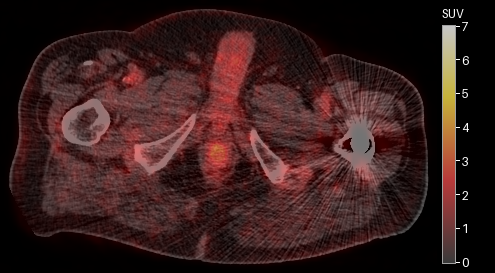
FDG PET/CT, transverse slice; PET fused with CT.
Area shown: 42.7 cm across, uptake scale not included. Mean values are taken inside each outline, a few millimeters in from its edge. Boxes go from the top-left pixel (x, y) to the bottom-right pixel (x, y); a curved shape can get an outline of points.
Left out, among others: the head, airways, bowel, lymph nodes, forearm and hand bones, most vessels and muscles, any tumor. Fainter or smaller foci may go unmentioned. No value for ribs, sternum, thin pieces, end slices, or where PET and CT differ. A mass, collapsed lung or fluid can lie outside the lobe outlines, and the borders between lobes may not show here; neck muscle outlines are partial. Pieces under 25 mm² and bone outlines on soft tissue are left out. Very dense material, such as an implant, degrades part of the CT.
Pelvis.
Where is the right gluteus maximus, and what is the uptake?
At (49, 156) to (192, 230); SUVmean about 0.7.
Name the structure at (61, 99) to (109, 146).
Right femur, SUVmean about 0.6.
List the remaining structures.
Left gluteus maximus: (233, 188) to (369, 244); SUVmean about 0.7
Right inferior pubic (ischiopubic) ramus and ischium: outline (192, 114) (196, 114) (194, 124) (165, 166) (147, 172) (135, 160) (135, 145) (168, 136); SUVmean about 1.1
Left femur: (335, 123) to (374, 168); SUVmean about 0.2
Right iliopsoas: (98, 85) to (117, 104); SUVmean about 1.1
Left inferior pubic (ischiopubic) ramus and ischium: (249, 128) to (286, 183); SUVmean about 0.9